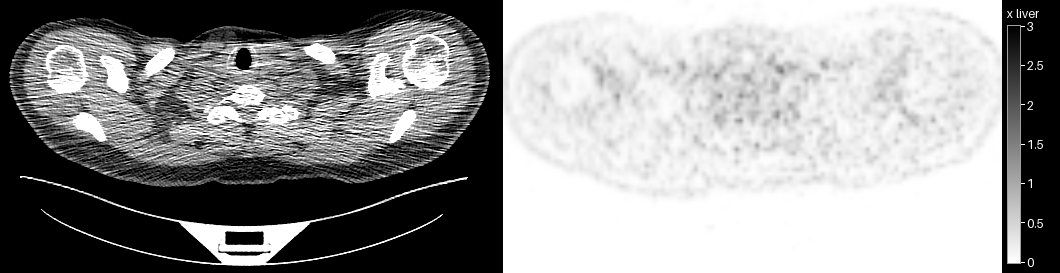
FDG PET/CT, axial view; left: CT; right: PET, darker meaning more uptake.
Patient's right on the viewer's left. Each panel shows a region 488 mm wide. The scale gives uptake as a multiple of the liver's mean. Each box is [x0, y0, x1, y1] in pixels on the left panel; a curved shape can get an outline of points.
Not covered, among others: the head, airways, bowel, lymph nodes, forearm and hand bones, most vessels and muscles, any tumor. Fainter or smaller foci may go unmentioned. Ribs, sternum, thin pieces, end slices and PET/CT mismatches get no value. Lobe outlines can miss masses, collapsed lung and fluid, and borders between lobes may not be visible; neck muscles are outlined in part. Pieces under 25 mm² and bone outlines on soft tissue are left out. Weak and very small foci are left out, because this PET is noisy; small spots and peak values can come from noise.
The slice passes through the lower neck.
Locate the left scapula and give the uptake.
At [368, 53, 411, 100] and [389, 110, 416, 141]; mean uptake 0.5 times the liver's.
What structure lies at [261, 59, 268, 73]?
Left thyroid lobe.
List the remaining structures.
Right humerus: [45, 45, 88, 94]; mean uptake 0.1 times the liver's
Left clavicle: [303, 43, 335, 64]; mean uptake 0.2 times the liver's
Left deep back muscles (part): [256, 123, 287, 153]; mean uptake 0.3 times the liver's
Right deep back muscles (part): [209, 123, 242, 151]; mean uptake 0.2 times the liver's
Right scapula: [85, 54, 128, 99] and [71, 112, 105, 141]; mean uptake 0.4 times the liver's
Left rib: [282, 105, 299, 118]
Left humerus: [402, 34, 449, 89]; mean uptake 0.2 times the liver's
Right clavicle: [142, 48, 175, 76]; mean uptake 0.2 times the liver's
Vertebrae (parts of two levels): [225, 85, 264, 105] and [208, 106, 238, 124] and [259, 108, 287, 124] and [226, 114, 238, 119]; mean uptake 0.7 times the liver's